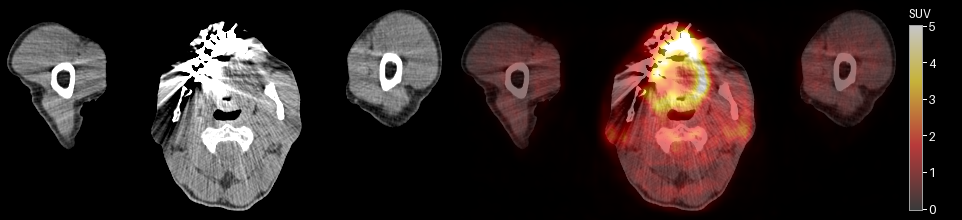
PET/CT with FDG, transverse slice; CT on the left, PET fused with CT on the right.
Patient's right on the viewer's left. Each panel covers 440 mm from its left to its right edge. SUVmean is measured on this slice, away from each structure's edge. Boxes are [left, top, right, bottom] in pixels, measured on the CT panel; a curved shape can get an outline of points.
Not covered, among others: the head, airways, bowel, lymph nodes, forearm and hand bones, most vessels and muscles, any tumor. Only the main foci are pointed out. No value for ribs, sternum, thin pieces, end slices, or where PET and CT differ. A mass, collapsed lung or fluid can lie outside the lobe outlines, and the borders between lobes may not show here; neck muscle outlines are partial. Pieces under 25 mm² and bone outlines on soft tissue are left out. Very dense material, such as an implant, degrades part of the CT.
Level of the upper cervical spine.
Left humerus [380, 52, 401, 90]: SUVmean about 0.5. Right humerus, [51, 62, 74, 98], SUVmean about 0.3. The cervical vertebra is at [203, 125, 252, 150], SUVmean about 1.9.
Increased uptake at the level of the upper neck, over 4 cm in front of the spine, near the midline covers [188, 27, 256, 113] (peak over SUV 5, where the scale ends). Focal uptake at the level of the upper neck, far left of the midline, at [285, 126, 291, 134]: peak SUV 2.7 in this picture.